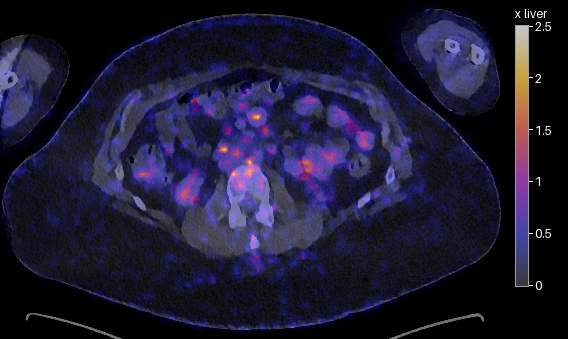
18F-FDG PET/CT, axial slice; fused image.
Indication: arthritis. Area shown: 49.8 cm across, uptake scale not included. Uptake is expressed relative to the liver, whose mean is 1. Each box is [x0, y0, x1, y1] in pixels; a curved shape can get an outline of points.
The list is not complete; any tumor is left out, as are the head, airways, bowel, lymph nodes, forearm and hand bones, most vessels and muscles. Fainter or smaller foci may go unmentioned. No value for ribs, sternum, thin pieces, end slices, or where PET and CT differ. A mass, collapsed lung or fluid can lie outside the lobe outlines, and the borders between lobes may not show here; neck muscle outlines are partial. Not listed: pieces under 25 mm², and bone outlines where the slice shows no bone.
The slice passes through the abdomen.
The right kidney is at [176, 176, 201, 204]. Aorta: [249, 148, 263, 162]. IVC [219, 153, 241, 169]: about 0.7 x liver. The left paraspinal muscles are at [261, 215, 319, 251], about 0.2 x liver. Right paraspinal muscles [186, 224, 248, 254]: about 0.1 x liver. The left psoas muscle is at [269, 172, 291, 205], about 0.1 x liver. Right psoas muscle [208, 181, 225, 214]: about 0.2 x liver. The vertebrae (parts of two levels) are at [218, 165, 281, 227] and [256, 213, 264, 221] and [238, 214, 244, 224] and [250, 237, 258, 248], about 0.7 x liver. Right ribs: [115, 164, 123, 179] and [134, 197, 145, 210]. The left ribs are at [386, 168, 394, 183] and [357, 194, 370, 207].